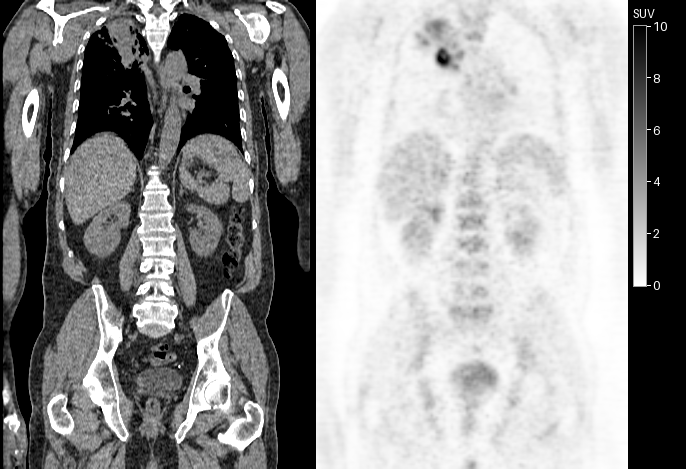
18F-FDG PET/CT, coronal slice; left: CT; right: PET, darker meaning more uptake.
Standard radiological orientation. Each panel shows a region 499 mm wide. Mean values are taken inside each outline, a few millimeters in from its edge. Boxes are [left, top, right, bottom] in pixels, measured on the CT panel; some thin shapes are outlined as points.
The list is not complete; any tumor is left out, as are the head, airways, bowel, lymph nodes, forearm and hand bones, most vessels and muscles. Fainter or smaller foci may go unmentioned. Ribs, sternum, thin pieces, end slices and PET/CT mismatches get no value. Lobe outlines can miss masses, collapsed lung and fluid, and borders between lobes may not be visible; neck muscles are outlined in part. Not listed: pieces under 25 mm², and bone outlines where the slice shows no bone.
The plane lies in the middle of the trunk.
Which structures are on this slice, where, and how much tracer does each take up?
Left adrenal gland: [179, 186, 184, 196]. Urinary bladder [136, 368, 181, 389]: peak SUV 4.9 in this picture. The left kidney is at [185, 204, 222, 256], SUVmean about 2.3. The right kidney is at [83, 201, 129, 256], SUVmean about 2.4. The liver is at [65, 133, 135, 224], SUVmean about 1.8. Left lower lobe [177, 101, 242, 153]: SUVmean about 0.6. The right lower lobe is at [71, 79, 152, 158], SUVmean about 0.7. The right middle lobe is at [80, 86, 107, 98]. Left upper lobe [168, 15, 236, 102]: SUVmean about 0.4. The right upper lobe is at [81, 34, 140, 87], SUVmean about 0.6. The spleen is at [179, 135, 248, 203], SUVmean about 1.6. Stomach at [182, 158, 192, 166]. Aorta [158, 99, 180, 166] and [166, 53, 185, 95]: SUVmean about 1.4. The portal and splenic vein is at [197, 174, 203, 181]. Pulmonary artery [183, 75, 199, 91]: SUVmean about 1.7. Right gluteus maximus [45, 347, 55, 374]: SUVmean about 0.6. Left gluteus medius, [229, 298, 265, 399], SUVmean about 0.8. Right gluteus medius [51, 289, 93, 393]: SUVmean about 0.7. Left gluteus minimus, outline 222,336 226,336 228,340 229,361 243,385 243,393 239,393 235,389 235,385 219,355 218,341, SUVmean about 1.0. Right gluteus minimus: outline 94,341 96,341 95,354 84,374 79,379 78,384 75,385 77,375 83,369 90,357. The left psoas is at [175, 231, 194, 303], SUVmean about 0.8. Left iliacus [194, 308, 220, 337]: SUVmean about 0.9. Right psoas, [120, 225, 138, 288], SUVmean about 0.8. Left ilium, acetabulum and ischium outline 225,289 229,289 232,293 231,305 217,341 217,352 229,380 226,384 213,385 207,390 206,397 210,403 210,408 199,410 189,429 185,431 182,440 176,442 175,431 188,414 190,394 197,368 199,367 197,341 211,334 220,324 223,316 221,296: SUVmean about 1.5. Right ilium, acetabulum and ischium, outline 94,283 101,285 107,302 105,316 118,330 117,344 114,354 111,356 111,372 118,396 118,412 121,423 128,433 126,440 121,440 115,431 110,429 101,407 91,399 88,388 83,384 83,379 96,357 100,342 96,300 94,299 92,288, SUVmean about 1.5. Left femur, [218, 401, 262, 449] and [205, 379, 230, 412], SUVmean about 0.8. Right femur [47, 394, 73, 434]: SUVmean about 0.6. Left humerus [272, 69, 288, 119]: SUVmean about 0.8. Right humerus [22, 88, 37, 138]: SUVmean about 0.8. Left scapula, [234, 9, 268, 44] and [266, 0, 284, 12], SUVmean about 1.3. Right scapula, outline 40,0 53,0 53,10 60,15 67,15 73,11 89,10 84,14 77,14 69,18 62,28 61,42 53,44 54,19 48,12 37,7, SUVmean about 1.2. Vertebrae (parts of 11 levels) [130, 0, 152, 10] and [160, 0, 180, 8] and [143, 9, 170, 29] and [146, 32, 166, 46] and [152, 47, 161, 59] and [146, 171, 165, 187] and [141, 189, 170, 209] and [138, 214, 173, 232] and [141, 236, 174, 254] and [140, 259, 172, 279] and [147, 281, 172, 299] and [136, 283, 149, 294] and [133, 302, 176, 327]: SUVmean about 2.7. Right ribs: [136, 15, 143, 22] and [96, 19, 104, 25] and [83, 32, 89, 38] and [77, 45, 83, 53] and [77, 60, 81, 70] and [74, 81, 79, 91] and [73, 99, 78, 112] and [70, 122, 75, 134] and [65, 148, 68, 160] and [60, 178, 62, 190] and [59, 221, 62, 228] and [68, 251, 72, 256]. The left ribs are at [183, 0, 187, 5] and [169, 11, 176, 20] and [210, 23, 217, 29] and [225, 36, 231, 42] and [232, 51, 238, 59] and [235, 69, 241, 80] and [238, 90, 243, 100] and [240, 109, 245, 121] and [241, 128, 245, 140] and [244, 152, 249, 162] and [249, 178, 252, 192] and [253, 219, 255, 228].
On PET there is increased uptake at [149, 366, 178, 384] and [150, 383, 153, 385], in or next to the urinary bladder (highest among them: peak SUV 4.9 in this picture). Increased uptake in or close to the right kidney lies at [116, 208, 121, 218]; peak SUV 5.1 in this picture.
An area of increased uptake lies in the chest, right of the midline, next to the right upper lobe, covering [108, 19, 148, 70]; peak over SUV 10, where the scale ends. Focal uptake in the chest, right of the midline, next to the right upper lobe, at [100, 34, 113, 46]: peak SUV 4.5 in this picture.